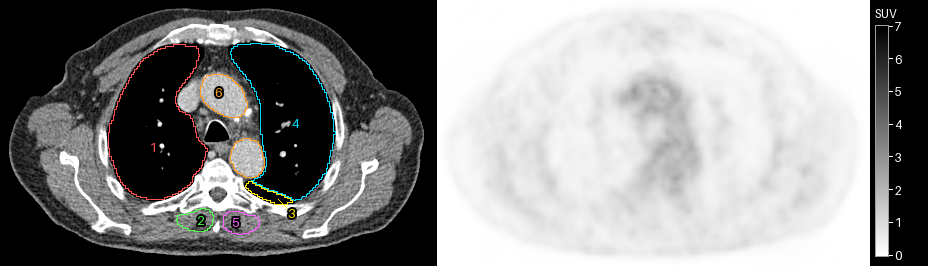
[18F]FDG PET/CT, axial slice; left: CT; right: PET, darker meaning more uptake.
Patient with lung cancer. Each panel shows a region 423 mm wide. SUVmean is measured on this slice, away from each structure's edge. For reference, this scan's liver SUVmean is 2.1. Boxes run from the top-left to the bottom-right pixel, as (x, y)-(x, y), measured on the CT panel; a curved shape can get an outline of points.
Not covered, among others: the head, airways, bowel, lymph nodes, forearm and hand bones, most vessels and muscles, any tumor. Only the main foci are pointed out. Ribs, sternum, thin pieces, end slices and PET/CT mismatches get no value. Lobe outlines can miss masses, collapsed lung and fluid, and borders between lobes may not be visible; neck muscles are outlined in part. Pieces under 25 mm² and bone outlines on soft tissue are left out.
Chest.
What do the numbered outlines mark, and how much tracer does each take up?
1: right upper lobe, SUVmean 0.4, well below the liver
2: right deep back muscles, SUVmean 0.7
3: left lower lobe
4: left upper lobe, SUVmean 0.4, well below the liver
5: left deep back muscles, SUVmean 0.6
6: aorta, SUVmean 1.9, similar to the liver
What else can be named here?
Left scapula: outline (372, 160) (377, 161) (377, 166) (365, 176) (362, 191) (350, 204) (331, 217) (327, 231) (321, 235) (304, 236) (305, 230) (320, 227) (336, 209) (357, 194) (361, 187) (362, 163)
Right scapula: outline (62, 152) (77, 158) (77, 180) (82, 191) (110, 220) (128, 225) (128, 233) (118, 226) (108, 226) (101, 231) (93, 227) (98, 214) (77, 188) (74, 168) (61, 162); SUVmean 0.9
Sternum: (201, 24)-(234, 43)
Vertebrae (parts of two levels): (202, 158)-(235, 179) and (180, 183)-(255, 213) and (214, 221)-(218, 230); SUVmean 1.2
Right ribs: (154, 40)-(162, 48) and (99, 131)-(107, 165) and outline (197, 176) (201, 179) (200, 188) (178, 207) (155, 213) (143, 211) (157, 201) (182, 193) (193, 184) and (108, 177)-(124, 199)
Left ribs: (273, 37)-(287, 47) and (333, 103)-(342, 147) and (323, 161)-(338, 190) and outline (237, 179) (241, 180) (249, 193) (264, 202) (272, 205) (307, 205) (309, 208) (295, 216) (286, 216) (268, 210) (265, 204) (256, 206) (237, 191)